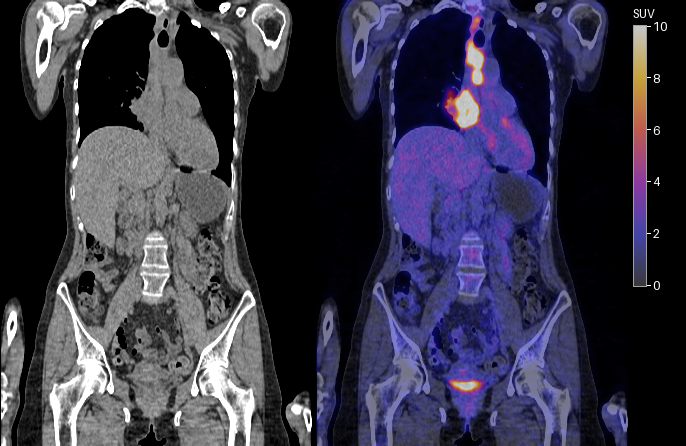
PET/CT with FDG, coronal reformat; CT on the left, PET fused with CT on the right.
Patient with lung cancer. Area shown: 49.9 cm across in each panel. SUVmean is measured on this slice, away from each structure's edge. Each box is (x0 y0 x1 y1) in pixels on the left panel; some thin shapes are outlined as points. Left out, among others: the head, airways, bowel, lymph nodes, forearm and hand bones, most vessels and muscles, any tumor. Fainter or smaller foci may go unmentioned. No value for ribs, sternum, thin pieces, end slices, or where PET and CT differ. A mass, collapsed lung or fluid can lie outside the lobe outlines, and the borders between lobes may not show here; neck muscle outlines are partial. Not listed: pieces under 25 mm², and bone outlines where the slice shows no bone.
The plane lies in the middle of the trunk.
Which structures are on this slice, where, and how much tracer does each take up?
| Structure | Location | Uptake |
|---|---|---|
| urinary bladder | (136 382 161 389) | peak above SUV 10, the top of the scale |
| liver | (75 127 168 246) | SUVmean 2.5 |
| left lower lobe | (212 169 229 185) and (181 167 187 171) | - |
| right lower lobe | (79 109 142 145) | SUVmean 0.7 |
| right middle lobe | (79 96 140 123) | SUVmean 0.6 |
| left upper lobe | (175 13 234 170) | SUVmean 0.4 |
| right upper lobe | (77 9 154 102) | SUVmean 0.6 |
| pancreas | (124 193 144 224) and (180 210 196 237) | SUVmean 2.1 |
| stomach | (174 172 225 222) | SUVmean 0.8 |
| myocardium | outline 188,116 201,120 211,129 217,141 219,160 213,170 188,166 180,160 174,151 172,141 175,131 182,153 190,161 197,165 208,167 213,165 216,160 214,142 209,133 201,126 188,125 185,119 | SUVmean 2.9 |
| right atrium | (149 114 172 141) | SUVmean 4.3 |
| left ventricle | (174 120 215 166) | SUVmean 2.5 |
| right ventricle | (169 141 172 147) | - |
| aorta | (164 60 182 121) and (155 180 170 226) | SUVmean 1.9 |
| left iliac artery | (168 285 176 299) | - |
| left iliac vein | (161 287 168 301) | - |
| left external iliac vein | (185 334 192 346) | - |
| right iliac vein | (130 275 142 306) | - |
| inferior vena cava | (149 131 165 151) and (136 247 142 258) | SUVmean 1.9 |
| portal and splenic vein | (127 186 134 190) and (119 180 123 183) | - |
| pulmonary artery | (174 88 199 115) | SUVmean 2.1 |
| left gluteus medius | (244 309 260 379) | SUVmean 0.8 |
| right gluteus medius | (44 298 65 383) | SUVmean 0.7 |
| left gluteus minimus | (230 324 246 381) | SUVmean 0.9 |
| right gluteus minimus | (57 313 75 378) | SUVmean 0.8 |
| left iliopsoas | outline 177,277 180,277 201,305 203,321 207,330 229,319 223,331 201,349 195,346 183,325 176,288 | SUVmean 1.1 |
| right iliopsoas | outline 131,270 134,270 135,278 128,310 120,320 114,333 109,337 109,340 102,346 87,333 80,320 89,326 103,326 110,300 | SUVmean 1.1 |
| left ilium and acetabulum | outline 246,290 249,290 254,304 243,313 234,328 226,354 227,366 225,368 211,368 199,381 198,379 196,380 196,389 198,391 196,394 191,394 194,375 202,350 212,343 227,327 | SUVmean 1.4 |
| left inferior pubic (ischiopubic) ramus | (174 410 180 424) | - |
| right ilium and acetabulum | outline 62,281 67,287 67,295 76,318 86,333 95,339 103,350 105,361 111,373 111,393 108,393 108,382 106,381 105,383 102,375 95,368 80,366 77,363 79,349 77,348 73,320 68,310 68,305 65,304 56,291 | SUVmean 1.4 |
| right inferior pubic (ischiopubic) ramus | (124 407 129 421) | - |
| left clavicle | (219 2 229 12) | - |
| right clavicle | (79 0 95 5) | - |
| left femur | (199 365 253 445) | SUVmean 0.9 |
| right femur | (49 362 106 445) | SUVmean 0.9 |
| left humerus | (252 2 284 50) | SUVmean 0.5 |
| right humerus | (35 2 63 76) | SUVmean 0.7 |
| left scapula | (236 7 244 16) | - |
| right scapula | (60 2 84 29) | SUVmean 1.3 |
| vertebrae (parts of four levels) | (151 0 164 3) and (147 232 161 239) and (142 245 167 267) and (141 272 168 295) | SUVmean 2.5 |
| right ribs | (117 0 140 12) and (94 21 101 29) and (82 39 87 50) and (76 62 79 68) and (74 81 76 89) and (75 103 78 115) and (76 129 79 143) and (73 156 76 168) and (70 186 74 200) and (77 217 81 229) | - |
| left ribs | (191 21 199 27) and (211 34 218 38) and (226 51 231 59) and (232 71 235 80) and (233 92 236 104) and (233 114 236 126) and (232 139 236 155) and (230 165 234 188) and (227 202 232 218) | - |
Increased uptake in the chest, near the midline, next to the right upper lobe and the aorta covers (148 37 168 85) (peak above SUV 10, the top of the scale). An area of increased uptake lies in the chest, near the midline, next to the right middle lobe and the right upper lobe, covering (127 88 161 126); peak above SUV 10, the top of the scale. A focus of increased uptake lies in the chest, near the midline, next to the right upper lobe, at (154 15 164 35); peak SUV 7.4 in this picture.